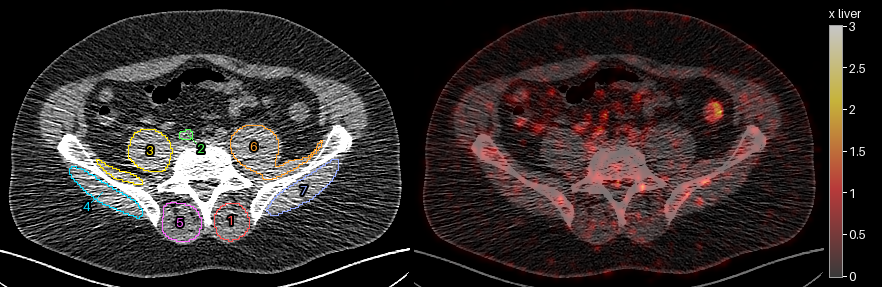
FDG PET/CT, axial slice; left: CT; right: fused PET/CT.
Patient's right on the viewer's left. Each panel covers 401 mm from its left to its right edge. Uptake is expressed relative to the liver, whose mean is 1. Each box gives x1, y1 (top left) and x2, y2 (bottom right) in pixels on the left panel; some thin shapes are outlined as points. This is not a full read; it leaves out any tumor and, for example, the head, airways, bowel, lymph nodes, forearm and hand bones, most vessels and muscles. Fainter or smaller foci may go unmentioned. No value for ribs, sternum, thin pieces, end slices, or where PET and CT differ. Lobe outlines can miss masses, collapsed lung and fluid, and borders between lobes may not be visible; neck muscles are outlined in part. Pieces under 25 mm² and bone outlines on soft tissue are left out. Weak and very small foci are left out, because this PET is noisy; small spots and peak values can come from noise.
Pelvis.
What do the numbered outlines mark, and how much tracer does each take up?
1: left paraspinal muscles, about 0.2 x liver
2: right common iliac artery
3: right psoas and iliacus, about 0.1 x liver
4: right gluteus medius, about 0.2 x liver
5: right paraspinal muscles, about 0.2 x liver
6: left iliopsoas muscle, about 0.2 x liver
7: left gluteus medius, about 0.2 x liver
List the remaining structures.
Left common iliac artery: x1=216 y1=128 x2=225 y2=139
Left common iliac vein: x1=206 y1=137 x2=221 y2=144
Right common iliac vein: x1=171 y1=139 x2=182 y2=150
Left iliac bone: outline 336,125 350,135 350,147 274,194 254,221 251,203 257,192 266,183 295,174 312,162; about 0.4 x liver
Right iliac bone: outline 66,134 75,135 88,156 106,174 147,192 158,205 156,224 132,196 98,174 66,159 59,150 59,143; about 0.5 x liver
Vertebra: outline 211,148 222,149 229,155 233,170 252,184 220,191 210,208 208,224 199,203 189,193 159,191 157,186 173,178 176,173 174,162 182,154; about 0.4 x liver